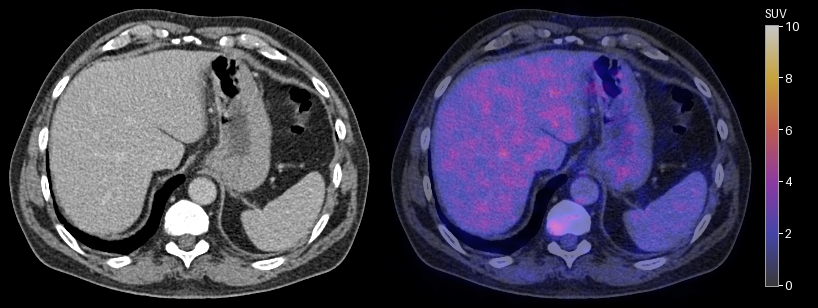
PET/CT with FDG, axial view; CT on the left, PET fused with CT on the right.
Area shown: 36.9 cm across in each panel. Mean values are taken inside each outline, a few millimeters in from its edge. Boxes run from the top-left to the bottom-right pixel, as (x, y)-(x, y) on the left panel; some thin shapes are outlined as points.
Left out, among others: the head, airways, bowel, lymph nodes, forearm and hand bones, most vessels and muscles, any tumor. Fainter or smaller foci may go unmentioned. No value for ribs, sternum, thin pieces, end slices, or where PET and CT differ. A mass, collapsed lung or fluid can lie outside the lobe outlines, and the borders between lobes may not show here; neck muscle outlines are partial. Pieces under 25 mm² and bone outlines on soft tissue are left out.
Level of the lung bases and upper abdomen.
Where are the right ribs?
At (54, 76)-(69, 95) and (39, 127)-(47, 147) and (42, 176)-(49, 198) and (56, 224)-(81, 252) and (106, 258)-(129, 266).
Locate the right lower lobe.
Outline (176, 176) (182, 176) (182, 180) (162, 205) (155, 231) (132, 251) (102, 251) (83, 243) (66, 229) (65, 224) (105, 242) (132, 238) (147, 226) (157, 191).
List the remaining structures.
Inferior vena cava: (151, 155)-(169, 169)
Left deep back muscles: (193, 256)-(252, 283); SUVmean about 1.0
Stomach: (205, 53)-(270, 190); SUVmean about 2.2; in or next to it: peak SUV 4.1 in this picture
Right deep back muscles: (120, 255)-(181, 280); SUVmean about 1.2
Liver: (50, 50)-(216, 235); SUVmean about 2.7
Left ribs: (313, 78)-(327, 95) and (336, 119)-(344, 138) and (334, 164)-(341, 186) and (310, 213)-(329, 241) and (253, 258)-(284, 267)
Vertebrae (parts of two levels): (165, 201)-(208, 234) and (197, 241)-(207, 246) and (166, 243)-(176, 248) and outline (166, 247) (168, 249) (177, 249) (181, 252) (191, 252) (204, 247) (208, 248) (207, 251) (195, 255) (186, 266) (182, 258) (166, 251)
Aorta: (188, 178)-(216, 204); SUVmean about 1.8
Spleen: (242, 171)-(324, 251); SUVmean about 2.1
Focal uptake in the spine, at (169, 222)-(178, 230): peak SUV 4.5 in this picture.